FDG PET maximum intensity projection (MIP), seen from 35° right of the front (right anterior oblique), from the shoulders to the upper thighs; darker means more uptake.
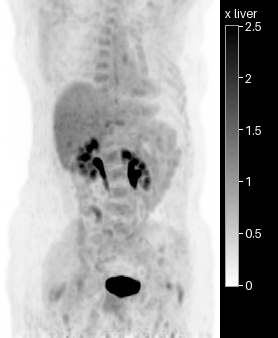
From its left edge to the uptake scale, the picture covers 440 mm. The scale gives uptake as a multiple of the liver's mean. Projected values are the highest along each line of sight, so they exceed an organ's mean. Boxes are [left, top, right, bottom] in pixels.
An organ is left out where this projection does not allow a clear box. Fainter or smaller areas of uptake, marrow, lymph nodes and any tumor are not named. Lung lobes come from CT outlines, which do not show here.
The liver is at [50, 82, 147, 175], projected value about 1.1 x the liver's mean. The right kidney is at [72, 135, 107, 185], peak above 2.5 times the liver's mean, the top of the scale. Left kidney [115, 144, 155, 195]: peak above 2.5 times the liver's mean, the top of the scale. The urinary bladder is at [103, 274, 142, 298], peak above 2.5 times the liver's mean, the top of the scale.